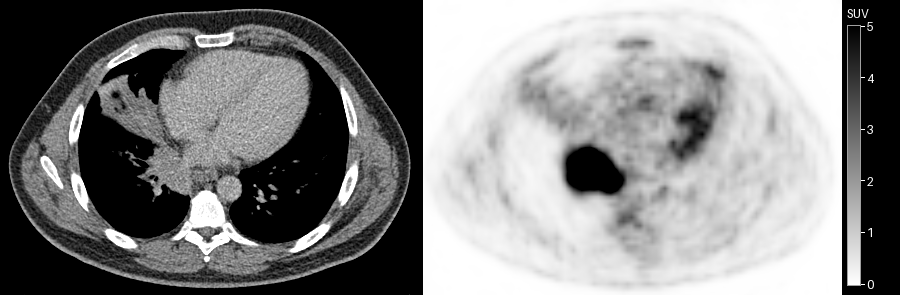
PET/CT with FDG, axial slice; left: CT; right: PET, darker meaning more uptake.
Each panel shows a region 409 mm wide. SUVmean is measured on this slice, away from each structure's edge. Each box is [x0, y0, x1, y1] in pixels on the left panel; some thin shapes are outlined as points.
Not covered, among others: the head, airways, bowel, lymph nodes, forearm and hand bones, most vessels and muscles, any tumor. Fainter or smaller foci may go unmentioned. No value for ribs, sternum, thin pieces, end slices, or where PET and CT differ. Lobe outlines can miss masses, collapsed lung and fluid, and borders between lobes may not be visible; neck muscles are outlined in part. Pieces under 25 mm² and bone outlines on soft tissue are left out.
Chest.
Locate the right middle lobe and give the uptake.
Outline 153,49 181,51 161,74 156,102 147,94 146,85 130,87 129,76 135,78 138,71 105,77 110,71 117,73 124,69 128,60 and [84, 94, 101, 119]; SUVmean about 0.4.
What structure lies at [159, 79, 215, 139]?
Right atrium, SUVmean about 1.6.
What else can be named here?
Right ventricle: [185, 49, 277, 107]; SUVmean about 1.4
Aorta: [216, 175, 241, 201]; SUVmean about 1.4
Right lower lobe: [79, 117, 187, 237]; SUVmean about 0.3
Myocardium: outline 278,59 295,60 305,69 308,104 297,127 283,144 252,158 245,151 274,137 292,116 299,98 296,72 291,67 270,71 246,101 224,112 221,121 218,108 225,97 256,69; SUVmean about 2.3
Left ventricle: [222, 68, 298, 148]; SUVmean about 2.6
Sternum: [195, 33, 233, 46]
Right ribs: [107, 48, 135, 68] and [70, 106, 81, 144] and [72, 174, 87, 210] and [173, 221, 190, 238] and [107, 229, 137, 247]
Vertebrae (parts of two levels): [190, 191, 224, 227] and [190, 232, 201, 238] and [213, 232, 226, 238] and [185, 234, 228, 253]
Left upper lobe: [287, 54, 348, 147]; SUVmean about 0.7
Left ribs: [341, 88, 355, 136] and [339, 166, 357, 205] and [225, 223, 256, 245] and outline 322,225 328,225 328,227 320,238 300,250 290,251 299,239
Left lower lobe: [230, 134, 348, 242]; SUVmean about 0.9
Right deep back muscles: [153, 243, 201, 268]; SUVmean about 0.6
Left deep back muscles: [212, 245, 261, 270]; SUVmean about 1.0
Right scapula: [41, 157, 61, 186]
Left atrium: [187, 123, 246, 164]; SUVmean about 1.6
An area of increased uptake lies in the chest, right of the midline, covering [140, 143, 205, 195]; peak over SUV 5, where the scale ends.